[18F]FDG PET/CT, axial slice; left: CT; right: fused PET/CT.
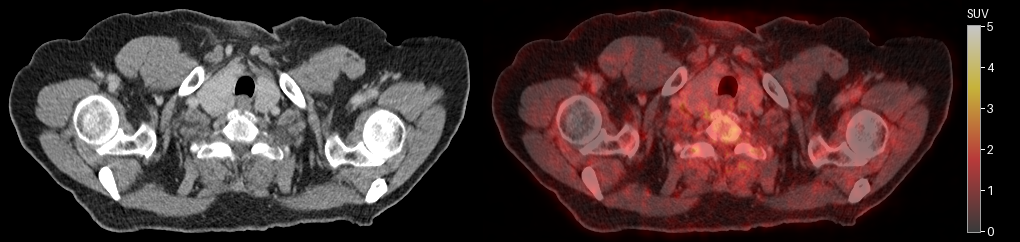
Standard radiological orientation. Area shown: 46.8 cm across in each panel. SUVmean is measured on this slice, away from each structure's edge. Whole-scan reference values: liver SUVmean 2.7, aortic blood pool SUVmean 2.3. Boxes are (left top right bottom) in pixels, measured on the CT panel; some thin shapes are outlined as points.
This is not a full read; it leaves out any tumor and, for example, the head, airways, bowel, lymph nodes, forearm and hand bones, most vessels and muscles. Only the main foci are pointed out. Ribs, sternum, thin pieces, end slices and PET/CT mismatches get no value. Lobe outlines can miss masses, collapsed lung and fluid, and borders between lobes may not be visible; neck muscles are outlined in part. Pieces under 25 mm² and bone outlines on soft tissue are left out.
Level of the lower cervical spine.
| Structure | Location | Uptake |
|---|---|---|
| left thyroid lobe | (255 77 277 107) | SUVmean 1.5, below the liver |
| right thyroid lobe | (216 70 237 96) | SUVmean 1.3, below the liver |
| left deep back muscles (part) | (245 158 273 190) | SUVmean 1.6 |
| right deep back muscles (part) | (200 158 230 188) | SUVmean 1.2 |
| left clavicle | (279 74 305 108) | SUVmean 0.6 |
| right clavicle | (179 67 204 95) | SUVmean 0.9 |
| left humerus | (362 110 405 160) | SUVmean 0.6 |
| right humerus | (74 95 120 146) | SUVmean 0.5 |
| left scapula | (325 136 384 167) and (366 178 387 202) | SUVmean 1.0 |
| right scapula | (93 124 155 157) and (99 166 118 199) | SUVmean 1.0 |
| vertebrae (parts of two levels) | (223 111 258 140) and (199 143 230 157) and (252 143 282 159) and (223 151 233 159) | SUVmean 2.1 |
| right rib | (191 145 201 150) | - |